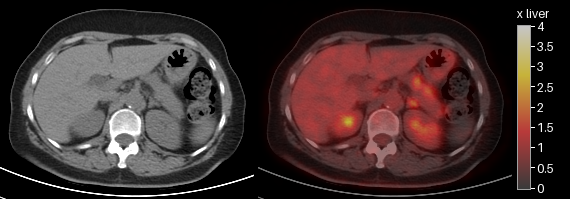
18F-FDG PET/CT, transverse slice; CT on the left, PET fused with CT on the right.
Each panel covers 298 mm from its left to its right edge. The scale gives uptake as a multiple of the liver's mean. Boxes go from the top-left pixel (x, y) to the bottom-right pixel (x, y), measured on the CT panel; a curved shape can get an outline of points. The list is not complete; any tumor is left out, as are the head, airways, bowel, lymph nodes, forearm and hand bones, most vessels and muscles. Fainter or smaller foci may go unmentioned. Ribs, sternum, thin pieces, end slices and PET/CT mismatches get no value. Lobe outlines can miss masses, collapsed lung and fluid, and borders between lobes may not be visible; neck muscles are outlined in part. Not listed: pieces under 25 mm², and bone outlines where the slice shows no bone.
Abdominal level.
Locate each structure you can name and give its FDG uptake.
Structures:
Left adrenal gland: (148, 98) to (158, 106)
Left kidney: (146, 110) to (179, 149); mean uptake 1.4 times the liver's
Right kidney: (73, 110) to (104, 136); mean uptake 2.0 times the liver's
Liver: (33, 42) to (179, 142); mean uptake on this slice 1.0 times the whole liver's mean
Pancreas: (145, 74) to (183, 118); mean uptake 1.1 times the liver's
Spleen: (191, 119) to (214, 143)
Stomach: (164, 47) to (196, 83); mean uptake 0.8 times the liver's; in or next to it: peak uptake 2.0 times the liver's mean
Aorta: (124, 91) to (144, 109); mean uptake 0.9 times the liver's
Inferior vena cava: (100, 91) to (118, 100)
Portal and splenic vein: (105, 82) to (114, 86)
Left deep back muscles: (128, 149) to (177, 174); mean uptake 0.3 times the liver's
Right deep back muscles: (65, 149) to (115, 169); mean uptake 0.4 times the liver's
Vertebrae (parts of two levels): (106, 110) to (140, 152) and (131, 141) to (137, 152) and (111, 147) to (134, 167)
Right ribs: (46, 53) to (53, 63) and (32, 73) to (36, 83) and (27, 106) to (32, 119) and (49, 139) to (59, 147) and (78, 144) to (89, 147)
Left ribs: (209, 60) to (215, 69) and (220, 82) to (223, 92) and (219, 115) to (224, 127) and (192, 146) to (206, 155)
On PET there is increased uptake at (85, 117) to (94, 125), in or next to the right kidney (peak uptake 2.9 times the liver's mean).